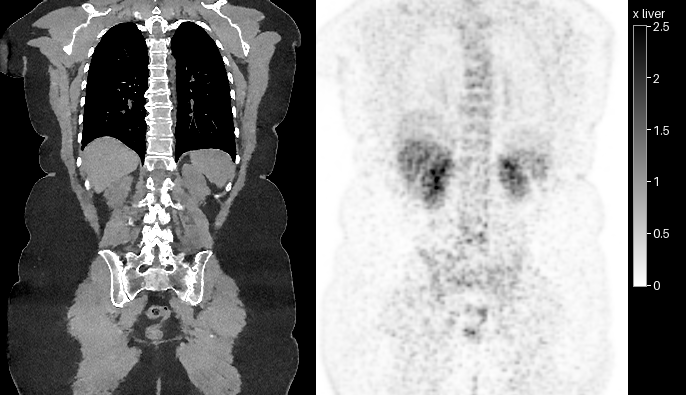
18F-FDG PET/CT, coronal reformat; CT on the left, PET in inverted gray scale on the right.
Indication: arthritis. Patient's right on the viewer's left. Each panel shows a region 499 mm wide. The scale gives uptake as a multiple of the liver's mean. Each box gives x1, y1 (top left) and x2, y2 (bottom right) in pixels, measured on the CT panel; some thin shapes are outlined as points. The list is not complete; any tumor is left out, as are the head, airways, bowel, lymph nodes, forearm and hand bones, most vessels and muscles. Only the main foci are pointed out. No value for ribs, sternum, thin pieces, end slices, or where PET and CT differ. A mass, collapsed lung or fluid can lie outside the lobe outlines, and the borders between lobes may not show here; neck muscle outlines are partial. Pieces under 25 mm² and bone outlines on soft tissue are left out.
The plane lies in the back part of the trunk.
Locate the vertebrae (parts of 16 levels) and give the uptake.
At x1=152 y1=6 x2=159 y2=13 and x1=135 y1=11 x2=141 y2=16 and x1=145 y1=14 x2=167 y2=24 and x1=146 y1=22 x2=151 y2=31 and x1=161 y1=22 x2=171 y2=31 and x1=149 y1=39 x2=167 y2=50 and x1=149 y1=52 x2=165 y2=65 and x1=149 y1=66 x2=167 y2=76 and x1=147 y1=79 x2=168 y2=91 and x1=147 y1=92 x2=170 y2=104 and x1=146 y1=105 x2=171 y2=118 and x1=146 y1=120 x2=171 y2=134 and x1=146 y1=137 x2=171 y2=153 and x1=144 y1=155 x2=172 y2=169 and x1=146 y1=177 x2=153 y2=189 and x1=161 y1=177 x2=174 y2=203 and outline 147,192 150,194 148,195 148,204 151,206 158,204 160,209 165,212 165,223 161,223 157,211 153,220 149,223 147,220 149,219 147,215 149,214 149,205 135,205 146,196 and x1=166 y1=194 x2=181 y2=208 and x1=151 y1=195 x2=153 y2=200 and x1=143 y1=212 x2=146 y2=221 and x1=166 y1=212 x2=169 y2=221 and x1=128 y1=217 x2=132 y2=223 and x1=146 y1=221 x2=167 y2=239 and outline 144,226 146,227 146,240 149,242 157,237 161,242 167,241 169,230 172,239 165,242 167,249 161,250 160,246 155,243 147,250 145,242 143,240 140,243 142,240 141,231; about 0.7 x liver.
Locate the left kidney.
At x1=182 y1=164 x2=209 y2=199.
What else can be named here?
Left gluteus medius: x1=204 y1=256 x2=221 y2=296; about 0.2 x liver
Lower lobe of the left lung: x1=172 y1=47 x2=235 y2=159; about 0.3 x liver
Right gluteus medius: x1=90 y1=256 x2=109 y2=305; about 0.2 x liver
Sacrum: x1=121 y1=250 x2=191 y2=299; about 0.6 x liver
Left paraspinal muscles: x1=169 y1=211 x2=198 y2=251 and x1=159 y1=0 x2=177 y2=19; about 0.3 x liver
Lower lobe of the right lung: x1=81 y1=59 x2=146 y2=161; about 0.3 x liver
Right kidney: x1=104 y1=175 x2=131 y2=205
Left gluteus maximus: x1=179 y1=276 x2=240 y2=394; about 0.2 x liver
Right gluteus maximus: x1=71 y1=281 x2=135 y2=394; about 0.2 x liver
Right scapula: outline 84,2 90,2 96,10 107,11 103,14 91,16 86,25 76,30 70,53 67,54 63,47 70,43 77,25 84,24 88,19 88,12 83,6; about 0.5 x liver
Right ribs: x1=138 y1=25 x2=145 y2=30 and x1=97 y1=29 x2=107 y2=38 and x1=146 y1=39 x2=148 y2=45 and x1=88 y1=47 x2=93 y2=56 and x1=84 y1=64 x2=88 y2=71 and x1=82 y1=80 x2=85 y2=88 and x1=80 y1=97 x2=84 y2=105 and x1=79 y1=114 x2=82 y2=124 and x1=77 y1=132 x2=81 y2=143 and x1=77 y1=157 x2=79 y2=165 and x1=85 y1=180 x2=89 y2=189
Upper lobe of the left lung: x1=171 y1=21 x2=221 y2=61; about 0.2 x liver
Right paraspinal muscles: x1=133 y1=0 x2=152 y2=19; about 0.4 x liver
Liver: x1=82 y1=136 x2=137 y2=191; here 1.2 times the whole liver's mean outside the focus
Aorta: x1=168 y1=57 x2=174 y2=78
Right iliac bone: x1=99 y1=250 x2=127 y2=305; about 0.6 x liver
Upper lobe of the right lung: x1=88 y1=22 x2=146 y2=78; about 0.2 x liver
Spleen: x1=190 y1=149 x2=234 y2=186; about 0.8 x liver
Left scapula: outline 218,0 224,0 219,9 221,13 226,15 233,24 237,25 242,39 248,44 246,55 244,54 238,29 225,16 203,4 203,2 204,4 211,4; about 0.5 x liver
Left iliac bone: x1=186 y1=250 x2=211 y2=304; about 0.5 x liver
Left ribs: x1=169 y1=20 x2=189 y2=29 and x1=193 y1=20 x2=209 y2=30 and x1=166 y1=37 x2=169 y2=44 and x1=216 y1=40 x2=221 y2=49 and x1=223 y1=57 x2=228 y2=64 and x1=228 y1=72 x2=231 y2=81 and x1=230 y1=90 x2=234 y2=98 and x1=232 y1=106 x2=234 y2=115 and x1=235 y1=129 x2=237 y2=136 and x1=235 y1=155 x2=238 y2=163 and x1=172 y1=164 x2=174 y2=169 and x1=226 y1=182 x2=229 y2=190 and x1=214 y1=195 x2=217 y2=198
On PET there is increased uptake at x1=189 y1=162 x2=197 y2=169 and x1=194 y1=176 x2=196 y2=178, in or next to the left kidney (brightest of these: up to 2.3 x liver). Increased uptake in or close to the right kidney lies at x1=114 y1=169 x2=123 y2=189; peak above the display maximum of 2.5 x liver.
A focus of increased uptake lies over the liver, at x1=123 y1=167 x2=128 y2=173; peak above the display maximum of 2.5 x liver.